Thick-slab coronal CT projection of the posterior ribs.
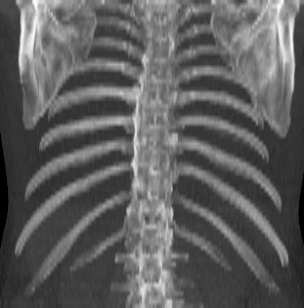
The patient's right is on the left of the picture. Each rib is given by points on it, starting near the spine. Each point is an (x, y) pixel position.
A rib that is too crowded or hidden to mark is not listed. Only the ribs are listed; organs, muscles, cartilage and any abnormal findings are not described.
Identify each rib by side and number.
Right 3rd rib: (129, 10) (108, 3) (87, 5)
Right 4th rib: (131, 28) (109, 21)
Right 5th rib: (130, 48) (110, 43)
Right 6th rib: (128, 68) (107, 64) (86, 67)
Right 7th rib: (125, 93) (104, 93) (83, 95)
Right 8th rib: (123, 121) (102, 122) (81, 128)
Right 9th rib: (123, 145) (102, 149) (81, 157)
Right 10th rib: (122, 167) (102, 175) (80, 186)
Right 11th rib: (121, 197) (100, 209) (79, 227)
Right 12th rib: (120, 234) (99, 247) (79, 261)
Left 2nd rib: (187, 1) (229, 3)
Left 3rd rib: (188, 14) (208, 7)
Left 4th rib: (189, 32) (209, 29)
Left 5th rib: (188, 53) (209, 49)
Left 6th rib: (185, 73) (207, 70) (227, 74)
Left 7th rib: (183, 95) (204, 94) (224, 99)
Left 8th rib: (181, 120) (202, 121) (223, 128)
Left 9th rib: (181, 142) (202, 148) (223, 160)
Left 10th rib: (181, 166) (201, 176) (222, 189)
Left 11th rib: (179, 199) (200, 210) (220, 225)
Left 12th rib: (179, 230) (199, 242) (220, 258)